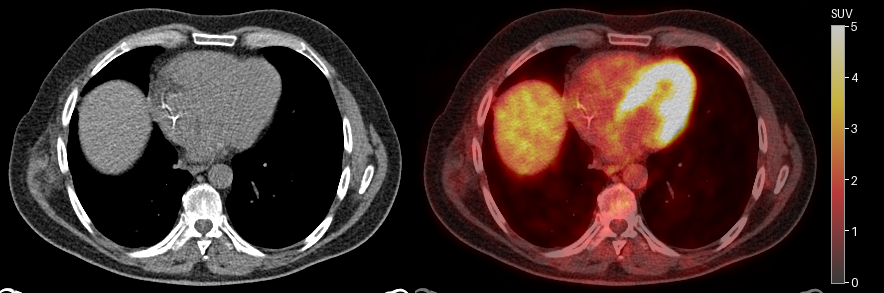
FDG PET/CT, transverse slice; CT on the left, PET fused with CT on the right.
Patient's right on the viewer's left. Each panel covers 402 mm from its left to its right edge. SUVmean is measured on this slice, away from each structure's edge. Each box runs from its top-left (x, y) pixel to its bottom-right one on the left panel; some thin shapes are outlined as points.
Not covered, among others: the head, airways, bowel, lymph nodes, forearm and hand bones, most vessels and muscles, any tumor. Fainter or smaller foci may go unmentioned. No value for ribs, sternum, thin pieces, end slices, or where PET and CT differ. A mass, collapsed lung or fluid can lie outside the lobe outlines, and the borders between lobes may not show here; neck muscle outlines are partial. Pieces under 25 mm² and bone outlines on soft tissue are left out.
Level of the lung bases and upper abdomen.
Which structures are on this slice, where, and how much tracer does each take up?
Anatomy and uptake:
- Liver: (80, 81) to (149, 172); SUVmean about 3.0
- Left lower lobe: (226, 142) to (342, 247); SUVmean about 0.5, well below the liver
- Right lower lobe: (67, 110) to (191, 246); SUVmean about 0.7, well below the liver
- Right middle lobe: (84, 47) to (160, 92); SUVmean about 0.5, well below the liver
- Left upper lobe: (253, 47) to (343, 152); SUVmean about 0.4, well below the liver
- Myocardium: outline (255, 58) (266, 59) (279, 70) (282, 95) (265, 132) (254, 143) (238, 146) (235, 141) (257, 126) (269, 103) (272, 82) (266, 71) (249, 67) (237, 78) (223, 100) (203, 110) (201, 108) (233, 68); over SUV 5, where the scale ends
- Left atrium: (187, 122) to (234, 158); SUVmean about 2.0, below the liver
- Right atrium: (153, 90) to (197, 143); SUVmean about 1.9, below the liver
- Left ventricle: (203, 68) to (271, 140); SUVmean about 3.7, above the liver
- Right ventricle: (170, 51) to (243, 109); SUVmean about 2.2, below the liver
- Aorta: (207, 164) to (232, 187); SUVmean about 1.7, below the liver
- Left deep back muscles: (209, 242) to (252, 269); SUVmean about 1.0
- Right deep back muscles: (163, 242) to (197, 264); SUVmean about 1.1
- Left scapula: (359, 166) to (372, 192)
- Sternum: (193, 33) to (236, 45)
- Vertebrae (parts of two levels): (173, 185) to (220, 247) and (198, 241) to (209, 252)
- Right ribs: (90, 42) to (126, 75) and (63, 90) to (75, 126) and (58, 139) to (66, 172) and (69, 188) to (92, 232) and outline (183, 215) (186, 225) (169, 248) (152, 255) (133, 255) (145, 252) (162, 242) (178, 225)
- Left ribs: (298, 44) to (328, 77) and (343, 119) to (351, 152) and (337, 167) to (348, 200) and outline (224, 216) (230, 228) (260, 254) (248, 253) (235, 246) (220, 225) and (301, 218) to (331, 251)